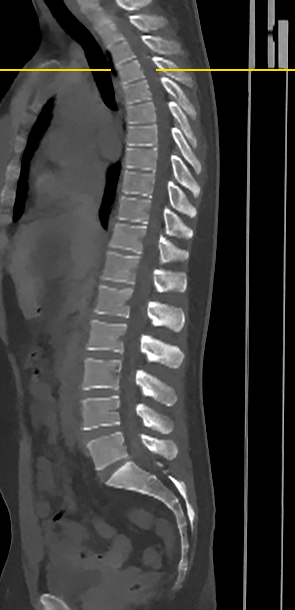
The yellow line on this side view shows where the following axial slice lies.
The line runs through the body of T4.
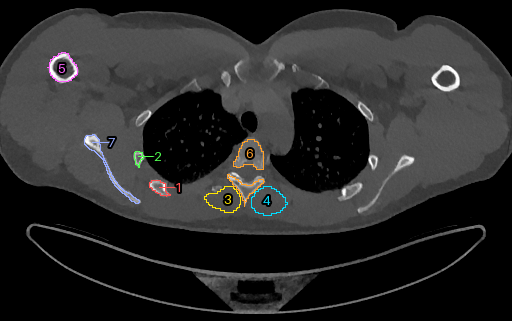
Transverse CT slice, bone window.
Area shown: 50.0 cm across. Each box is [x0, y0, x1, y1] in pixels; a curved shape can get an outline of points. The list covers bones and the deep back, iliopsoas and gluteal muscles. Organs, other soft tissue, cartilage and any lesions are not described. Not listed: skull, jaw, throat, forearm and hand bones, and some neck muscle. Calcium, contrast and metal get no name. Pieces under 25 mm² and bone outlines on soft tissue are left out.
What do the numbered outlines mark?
1: right 4th rib
2: right 3rd rib
3: right deep back muscles
4: left deep back muscles
5: right humerus
6: T4 vertebra
7: right scapula
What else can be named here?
Part of T5: [212, 184, 221, 192] and [229, 171, 238, 178]
Left 1st rib: [318, 77, 328, 87]
Left 2nd rib: [358, 102, 373, 121]
Left 3rd rib: [369, 154, 377, 168]
Left 4th rib: [338, 183, 362, 199]
Right 1st rib: [181, 79, 200, 91]
Right 2nd rib: [135, 109, 150, 125]
Sternum: [230, 57, 284, 81]
Right clavicle: [222, 72, 229, 84]
Left humerus: [431, 64, 460, 90]
Left scapula: outline 402,156 410,156 413,158 413,163 394,173 384,185 375,203 369,209 359,212 359,208 369,204 375,198 385,179 393,172